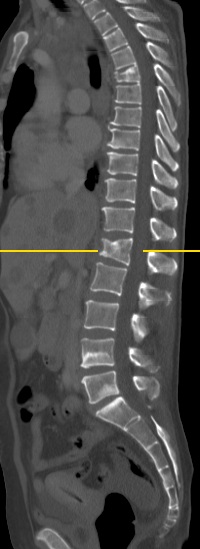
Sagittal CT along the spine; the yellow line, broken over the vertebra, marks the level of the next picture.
The slice is at L1.
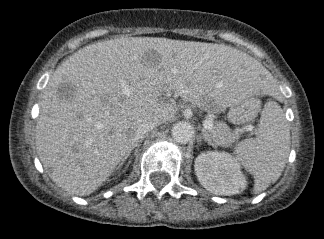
CT, axial slice, soft-tissue window.
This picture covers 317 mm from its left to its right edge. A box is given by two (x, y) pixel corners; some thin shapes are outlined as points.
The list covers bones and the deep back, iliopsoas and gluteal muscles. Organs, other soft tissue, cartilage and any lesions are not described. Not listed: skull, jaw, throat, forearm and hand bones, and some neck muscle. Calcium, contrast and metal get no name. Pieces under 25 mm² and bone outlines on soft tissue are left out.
L1: (123, 143)-(196, 199). Left rib 8: (281, 85)-(290, 97). Left rib 9: (287, 110)-(292, 120). The left rib 10 is at (288, 150)-(293, 161). Left rib 11: (251, 193)-(264, 203). Left rib 12: (211, 198)-(224, 203). The right rib 8 is at (37, 73)-(47, 87). The right rib 9 is at (31, 105)-(36, 117). Right rib 10 at (34, 159)-(43, 171). Right rib 11 at (73, 198)-(86, 203). The right rib 12 is at (104, 192)-(112, 197). Left paraspinal muscles at (164, 196)-(223, 220). The right paraspinal muscles are at (97, 196)-(155, 218).